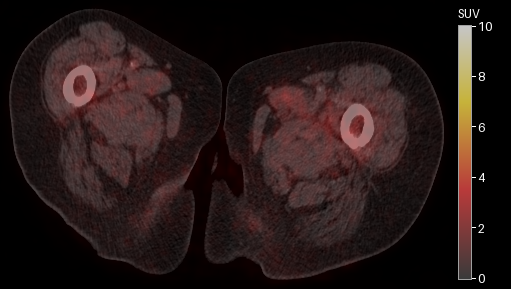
PET/CT with FDG, axial view; PET fused with CT.
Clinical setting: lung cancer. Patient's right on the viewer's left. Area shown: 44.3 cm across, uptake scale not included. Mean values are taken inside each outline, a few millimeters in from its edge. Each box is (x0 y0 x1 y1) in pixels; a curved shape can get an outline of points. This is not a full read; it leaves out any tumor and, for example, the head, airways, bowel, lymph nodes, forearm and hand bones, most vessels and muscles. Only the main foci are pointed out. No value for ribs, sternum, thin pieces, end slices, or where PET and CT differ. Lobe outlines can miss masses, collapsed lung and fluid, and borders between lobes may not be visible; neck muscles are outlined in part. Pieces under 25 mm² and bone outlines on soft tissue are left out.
Level of the upper thighs, below the pelvic bones.
Structures:
- Left gluteus maximus: (312 180 357 234); SUVmean 0.6
- Right gluteus maximus: (66 144 103 202); SUVmean 0.6
- Left femur: (341 103 373 149); SUVmean 1.6
- Right femur: (63 65 94 106); SUVmean 1.4